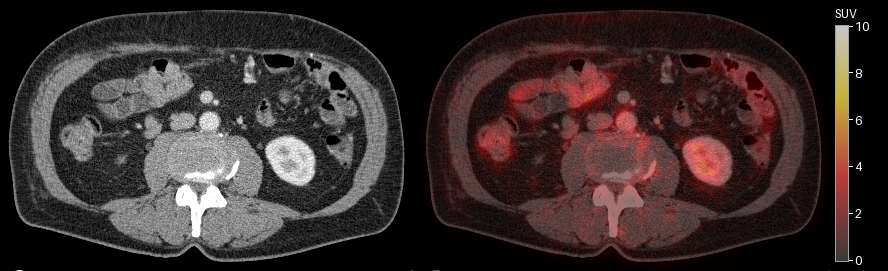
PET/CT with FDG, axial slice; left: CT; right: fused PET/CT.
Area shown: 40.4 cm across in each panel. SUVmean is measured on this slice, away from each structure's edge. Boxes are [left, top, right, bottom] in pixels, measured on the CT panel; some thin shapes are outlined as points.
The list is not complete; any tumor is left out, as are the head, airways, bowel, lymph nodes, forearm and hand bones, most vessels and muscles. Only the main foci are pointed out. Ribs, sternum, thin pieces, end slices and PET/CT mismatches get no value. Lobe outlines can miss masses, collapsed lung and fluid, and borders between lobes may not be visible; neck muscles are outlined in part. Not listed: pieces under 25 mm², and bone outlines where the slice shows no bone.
The slice passes through the abdomen.
Anatomy and uptake:
Left kidney: [265, 136, 314, 184]; SUVmean about 3.1
Right kidney: [118, 156, 124, 163]
Aorta: [199, 112, 220, 131]; SUVmean about 2.6
Inferior vena cava: [170, 112, 195, 129]; SUVmean about 1.7
Left deep back muscles: [204, 201, 277, 245]; SUVmean about 0.9
Right deep back muscles: [116, 201, 189, 241]; SUVmean about 1.0
Left psoas: [233, 139, 260, 194]; SUVmean about 1.0
Right psoas: [145, 135, 171, 189]; SUVmean about 0.9
Vertebrae (parts of two levels): [176, 185, 188, 204] and [209, 187, 226, 206] and outline 187,190 194,193 198,204 207,192 211,193 217,204 205,208 201,213 198,235 192,234 192,209 189,204 182,203; SUVmean about 1.2